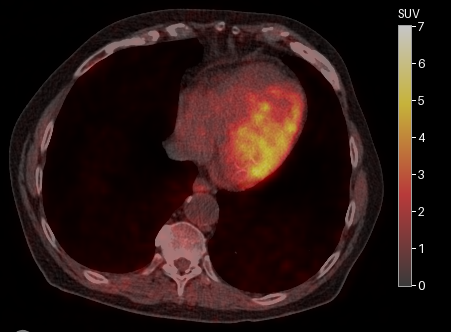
[18F]FDG PET/CT, axial slice; PET fused with CT.
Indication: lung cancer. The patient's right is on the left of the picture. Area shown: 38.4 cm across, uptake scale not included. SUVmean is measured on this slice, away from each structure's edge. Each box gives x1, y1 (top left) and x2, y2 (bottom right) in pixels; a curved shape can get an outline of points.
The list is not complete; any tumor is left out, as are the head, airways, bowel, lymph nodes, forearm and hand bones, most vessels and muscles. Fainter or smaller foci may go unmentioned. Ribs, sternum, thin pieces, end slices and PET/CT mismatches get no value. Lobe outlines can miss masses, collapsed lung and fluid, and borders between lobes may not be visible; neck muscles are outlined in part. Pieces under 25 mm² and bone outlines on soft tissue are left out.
Chest.
| Structure | Location | Uptake |
|---|---|---|
| lower lobe of the left lung | x1=208 y1=107 x2=351 y2=291 | mean SUV 0.3 |
| lower lobe of the right lung | x1=42 y1=99 x2=197 y2=272 | mean SUV 0.3 |
| middle lobe of the right lung | x1=62 y1=39 x2=198 y2=135 | mean SUV 0.2 |
| upper lobe of the left lung | x1=287 y1=58 x2=340 y2=114 | mean SUV 0.2 |
| heart muscle | outline 282,79 300,85 306,96 306,112 294,147 281,166 267,177 251,183 233,181 219,160 219,141 268,87 | mean SUV 3.0 |
| right atrium | x1=175 y1=112 x2=211 y2=158 | mean SUV 1.1 |
| left ventricle | x1=228 y1=87 x2=300 y2=169 | mean SUV 3.4 |
| right ventricle | x1=190 y1=65 x2=283 y2=141 | mean SUV 1.2 |
| aorta | x1=184 y1=193 x2=218 y2=224 | mean SUV 0.8 |
| IVC | x1=165 y1=141 x2=192 y2=160 | - |
| left paraspinal muscles | x1=185 y1=281 x2=240 y2=308 | mean SUV 0.8 |
| right paraspinal muscles | x1=121 y1=278 x2=175 y2=300 | mean SUV 0.8 |
| vertebrae (parts of two levels) | x1=156 y1=222 x2=204 y2=272 and x1=165 y1=270 x2=194 y2=295 and x1=202 y1=276 x2=209 y2=283 | - |
| right ribs | outline 113,42 116,43 116,47 109,55 96,61 81,74 76,74 79,67 90,56 and x1=41 y1=119 x2=52 y2=149 and x1=36 y1=167 x2=41 y2=192 and x1=42 y1=218 x2=55 y2=246 and x1=152 y1=255 x2=161 y2=268 and x1=82 y1=270 x2=106 y2=281 | - |
| left ribs | x1=322 y1=66 x2=337 y2=87 and x1=350 y1=136 x2=357 y2=166 and x1=345 y1=201 x2=354 y2=224 and x1=319 y1=252 x2=340 y2=277 and x1=203 y1=256 x2=218 y2=280 and x1=253 y1=293 x2=286 y2=303 | - |